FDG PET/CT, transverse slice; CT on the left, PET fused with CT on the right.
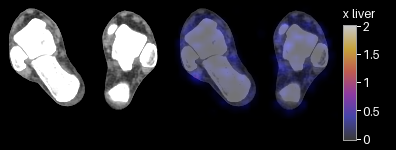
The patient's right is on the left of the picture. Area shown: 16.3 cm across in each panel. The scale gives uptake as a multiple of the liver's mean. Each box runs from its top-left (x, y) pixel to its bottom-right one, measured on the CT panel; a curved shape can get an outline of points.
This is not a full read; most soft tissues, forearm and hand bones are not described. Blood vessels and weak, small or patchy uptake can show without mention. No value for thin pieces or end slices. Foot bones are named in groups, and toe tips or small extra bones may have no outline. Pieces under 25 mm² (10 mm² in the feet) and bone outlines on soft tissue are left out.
Ankle or foot level.
[{"structure": "left fibula", "location": "(138, 43) to (156, 67)", "uptake": "about 0.0 x liver"}, {"structure": "right fibula", "location": "(10, 46) to (27, 70)", "uptake": "about 0.1 x liver"}, {"structure": "left tibia", "location": "(107, 24) to (117, 36)"}, {"structure": "left tarsal bones", "location": "(111, 24) to (147, 71) and (109, 82) to (128, 102)", "uptake": "about 0.1 x liver"}, {"structure": "right tarsal bones", "location": "(14, 18) to (78, 101)", "uptake": "about 0.1 x liver"}]